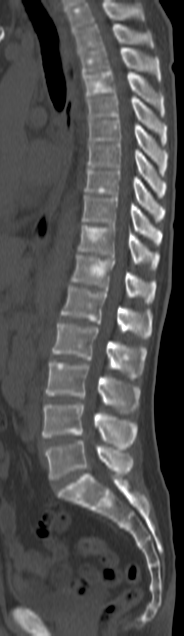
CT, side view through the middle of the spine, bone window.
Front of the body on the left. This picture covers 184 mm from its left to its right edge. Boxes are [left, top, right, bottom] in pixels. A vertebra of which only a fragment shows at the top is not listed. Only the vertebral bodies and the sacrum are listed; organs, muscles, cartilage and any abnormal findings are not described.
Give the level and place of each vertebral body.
Vertebral bodies, top to bottom:
T2: [69, 6, 92, 26]
T3: [75, 27, 101, 48]
T4: [81, 50, 107, 71]
T5: [85, 72, 114, 95]
T6: [88, 96, 117, 116]
T7: [90, 120, 120, 140]
T8: [88, 147, 120, 167]
T9: [87, 171, 119, 194]
T10: [84, 198, 117, 222]
T11: [79, 228, 114, 254]
T12: [73, 256, 113, 287]
L1: [65, 288, 106, 320]
L2: [54, 324, 97, 356]
L3: [48, 362, 87, 395]
L4: [43, 405, 83, 436]
L5: [47, 441, 86, 479]
Sacrum and coccyx: [57, 474, 162, 626]